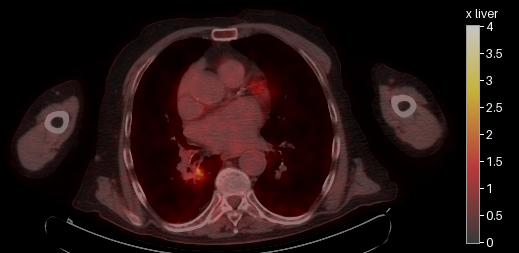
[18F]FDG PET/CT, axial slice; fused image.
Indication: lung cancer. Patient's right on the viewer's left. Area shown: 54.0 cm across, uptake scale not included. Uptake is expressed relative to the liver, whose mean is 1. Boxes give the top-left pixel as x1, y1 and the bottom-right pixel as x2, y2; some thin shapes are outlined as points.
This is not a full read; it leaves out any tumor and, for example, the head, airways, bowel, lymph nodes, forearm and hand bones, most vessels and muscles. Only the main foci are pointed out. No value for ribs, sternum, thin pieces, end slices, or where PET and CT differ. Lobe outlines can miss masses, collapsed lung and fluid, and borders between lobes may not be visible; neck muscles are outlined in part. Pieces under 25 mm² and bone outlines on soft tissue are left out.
Chest.
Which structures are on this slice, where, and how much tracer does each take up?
| Structure | Location | Uptake |
|---|---|---|
| left lower lobe | x1=254 y1=137 x2=331 y2=215 | mean uptake 0.3 times the liver's |
| right lower lobe | x1=135 y1=155 x2=221 y2=222 | mean uptake 0.4 times the liver's |
| right middle lobe | x1=131 y1=74 x2=185 y2=165 | mean uptake 0.3 times the liver's |
| left upper lobe | x1=231 y1=34 x2=331 y2=142 | mean uptake 0.2 times the liver's |
| right upper lobe | outline 190,38 210,42 182,73 172,74 162,83 151,98 151,113 133,124 136,89 149,65 172,43 | mean uptake 0.1 times the liver's |
| left atrium | x1=203 y1=101 x2=258 y2=148 | mean uptake 0.7 times the liver's |
| right atrium | x1=177 y1=72 x2=193 y2=113 | mean uptake 0.8 times the liver's |
| aorta | x1=193 y1=74 x2=224 y2=104 and x1=239 y1=150 x2=266 y2=176 | mean uptake 0.7 times the liver's |
| junction of the right ventricular outflow tract and the main pulmonary artery | x1=217 y1=59 x2=242 y2=86 | - |
| left deep back muscles | x1=239 y1=216 x2=267 y2=229 | mean uptake 0.5 times the liver's |
| right deep back muscles | x1=206 y1=217 x2=230 y2=232 | mean uptake 0.5 times the liver's |
| left humerus | x1=391 y1=95 x2=415 y2=116 | mean uptake 0.2 times the liver's |
| right humerus | x1=44 y1=111 x2=68 y2=133 | mean uptake 0.2 times the liver's |
| right scapula | x1=128 y1=212 x2=141 y2=224 | - |
| sternum | x1=212 y1=28 x2=237 y2=40 | - |
| vertebrae (parts of two levels) | x1=216 y1=169 x2=249 y2=197 and x1=208 y1=197 x2=231 y2=223 and x1=238 y1=197 x2=259 y2=218 and x1=226 y1=212 x2=241 y2=224 | - |
| right ribs | x1=132 y1=60 x2=151 y2=91 and x1=125 y1=115 x2=130 y2=136 and x1=124 y1=150 x2=133 y2=169 and x1=133 y1=183 x2=146 y2=207 and outline 215,193 220,199 207,214 204,224 180,231 166,227 189,223 197,218 208,207 | - |
| left ribs | x1=303 y1=53 x2=322 y2=82 and x1=329 y1=105 x2=336 y2=122 and x1=332 y1=139 x2=339 y2=158 and x1=322 y1=174 x2=333 y2=195 and outline 251,192 270,213 293,218 306,215 308,218 299,223 289,224 265,218 250,202 | - |
There is a focus of increased uptake in the chest, right of the midline, next to the right lower lobe (peak uptake 2.0 times the liver's mean), at x1=193 y1=167 x2=205 y2=180.